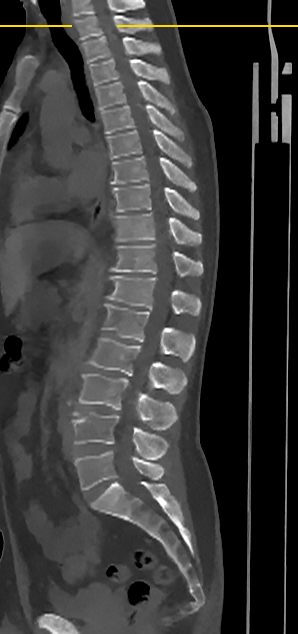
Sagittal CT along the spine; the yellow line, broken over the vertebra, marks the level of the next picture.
The line crosses the T2 vertebral body.
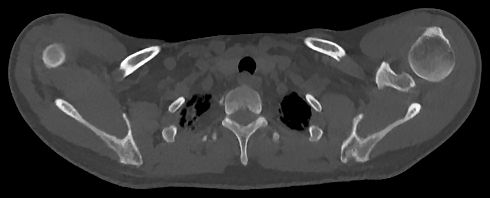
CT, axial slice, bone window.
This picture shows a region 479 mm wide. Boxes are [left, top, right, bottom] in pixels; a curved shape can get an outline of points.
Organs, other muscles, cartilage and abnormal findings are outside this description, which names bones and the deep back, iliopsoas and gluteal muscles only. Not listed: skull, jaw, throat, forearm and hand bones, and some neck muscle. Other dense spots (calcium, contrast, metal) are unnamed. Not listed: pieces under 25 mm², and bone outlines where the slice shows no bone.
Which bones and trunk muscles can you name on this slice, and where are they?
| Structure | Location |
|---|---|
| T2 | [225, 86, 261, 113] and outline 224,120 241,128 266,120 266,125 253,131 247,140 246,164 241,159 238,139 222,124 |
| part of T3 | [267, 129, 280, 142] and [212, 129, 221, 142] |
| left rib 1 | [306, 94, 320, 111] |
| left rib 2 | [308, 126, 322, 140] |
| right rib 1 | [169, 97, 184, 113] |
| right rib 2 | [163, 126, 177, 142] |
| right rib 3 | [199, 134, 207, 141] |
| left clavicle | [296, 36, 341, 56] |
| right clavicle | [123, 42, 168, 70] |
| left humerus | [408, 25, 455, 82] |
| right humerus | [36, 39, 71, 75] |
| left scapula | outline 408,102 419,105 412,118 391,128 372,146 363,161 342,162 342,151 358,133 361,123 368,128 384,125 400,117 and [374, 51, 421, 95] |
| right scapula | outline 58,100 72,103 87,120 110,131 117,132 121,128 120,114 128,126 129,142 140,157 140,165 127,165 95,131 63,112 and [75, 63, 109, 88] |
| left paraspinal muscles | [251, 132, 277, 160] |
| right paraspinal muscles | [206, 132, 237, 160] |